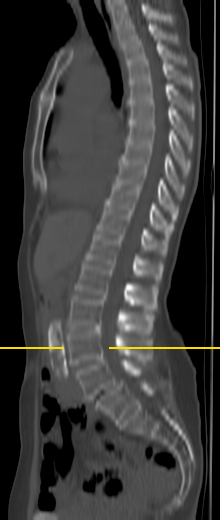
The yellow line on this side view shows where the following axial slice lies.
The line crosses the L3 vertebral body.
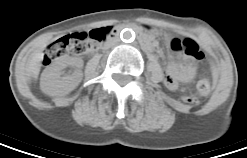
Transverse CT slice, soft-tissue window.
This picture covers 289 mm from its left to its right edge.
Body composition at L3:
Visceral fat: 23 cm²
Skeletal muscle: 93 cm², mean density 17 HU
Subcutaneous fat: 89 cm²